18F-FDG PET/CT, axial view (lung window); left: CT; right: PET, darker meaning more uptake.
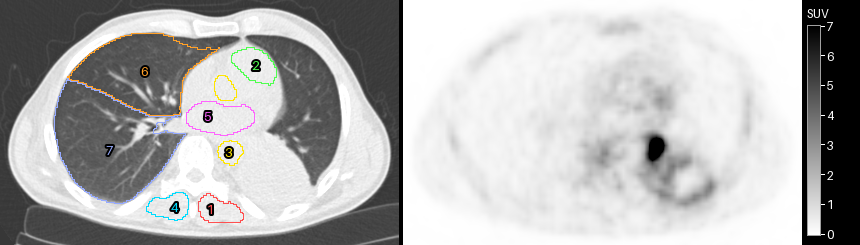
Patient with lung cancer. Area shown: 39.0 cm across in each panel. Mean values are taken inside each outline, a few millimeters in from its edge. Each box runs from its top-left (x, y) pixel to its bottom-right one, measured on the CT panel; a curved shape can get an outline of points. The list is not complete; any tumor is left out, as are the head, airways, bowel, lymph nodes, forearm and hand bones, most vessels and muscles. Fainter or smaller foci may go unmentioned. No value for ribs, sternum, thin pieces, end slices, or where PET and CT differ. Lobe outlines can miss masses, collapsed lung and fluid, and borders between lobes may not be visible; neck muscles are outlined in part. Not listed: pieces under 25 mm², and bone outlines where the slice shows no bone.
Chest.
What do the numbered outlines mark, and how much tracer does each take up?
1: left deep back muscles, SUVmean 0.6
2: right ventricle, SUVmean 0.8
3: aorta, SUVmean 1.0
4: right deep back muscles, SUVmean 0.6
5: left atrium, SUVmean 0.9
6: right middle lobe, SUVmean 0.3
7: right lower lobe, SUVmean 0.4
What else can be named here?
Left upper lobe: (246, 35) to (340, 185); SUVmean 0.4
Right upper lobe: (174, 36) to (239, 49)
Myocardium: (248, 81) to (273, 111); SUVmean 2.2
Right atrium: (183, 60) to (211, 100); SUVmean 1.0
Left ventricle: (244, 87) to (250, 97)
Left scapula: (341, 173) to (351, 179)
Sternum: (193, 20) to (238, 35)
Vertebrae (parts of two levels): (161, 136) to (228, 200) and (191, 203) to (196, 216); SUVmean 2.0
Right ribs: outline (109, 35) (113, 37) (87, 52) (68, 74) (64, 75) (69, 63) (84, 47) (103, 36) and (44, 126) to (56, 162) and (66, 183) to (94, 208) and (117, 192) to (150, 214)
Left ribs: (340, 87) to (348, 134) and (318, 170) to (336, 196) and (237, 194) to (262, 216) and (278, 204) to (307, 220)
An area of increased uptake lies in the chest, left of the midline, covering (238, 131) to (287, 199); peak above SUV 7, the top of the scale. There is a focus of increased uptake in the chest, left of the midline, next to a left rib (peak SUV 3.6 in this picture), at (276, 180) to (311, 205).